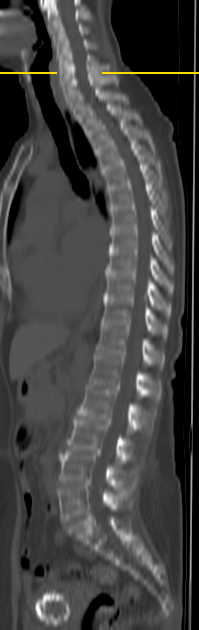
The yellow line on this side view shows where the following axial slice lies.
The line runs through the body of C6.
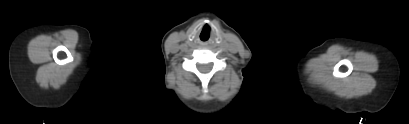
Transverse CT slice, soft-tissue window.
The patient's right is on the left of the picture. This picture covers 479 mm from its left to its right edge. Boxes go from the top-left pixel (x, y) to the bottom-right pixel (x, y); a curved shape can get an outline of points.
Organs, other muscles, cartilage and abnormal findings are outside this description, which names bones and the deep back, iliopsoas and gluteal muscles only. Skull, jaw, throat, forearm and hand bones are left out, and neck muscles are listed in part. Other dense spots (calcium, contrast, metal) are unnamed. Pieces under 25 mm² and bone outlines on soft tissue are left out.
On this slice:
- C6 vertebra: outline (194, 51) (215, 54) (219, 51) (215, 58) (224, 59) (224, 68) (212, 74) (205, 91) (200, 78) (183, 68) (184, 58) (192, 60)
- Left humerus: (333, 60) to (352, 77)
- Right humerus: (53, 46) to (72, 64)
- Left deep back muscles (part): (212, 85) to (219, 92)
- Right deep back muscles (part): (185, 84) to (193, 90)